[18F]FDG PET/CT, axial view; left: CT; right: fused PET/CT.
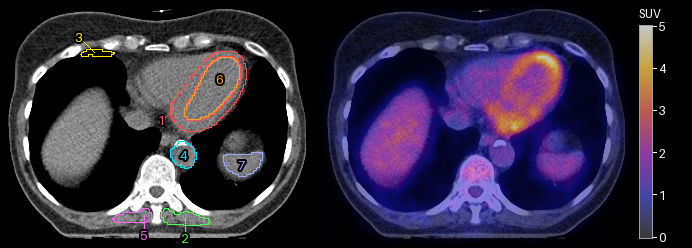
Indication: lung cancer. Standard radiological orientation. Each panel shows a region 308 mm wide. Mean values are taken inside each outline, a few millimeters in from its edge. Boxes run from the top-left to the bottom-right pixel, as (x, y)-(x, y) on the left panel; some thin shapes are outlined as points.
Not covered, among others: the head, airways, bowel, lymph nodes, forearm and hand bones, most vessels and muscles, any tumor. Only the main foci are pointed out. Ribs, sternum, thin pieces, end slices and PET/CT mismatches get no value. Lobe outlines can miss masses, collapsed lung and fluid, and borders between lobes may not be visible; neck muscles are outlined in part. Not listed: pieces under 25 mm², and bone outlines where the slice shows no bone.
Lower chest and upper abdomen.
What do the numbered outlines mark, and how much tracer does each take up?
1: myocardium, SUVmean about 2.8
2: left deep back muscles, SUVmean about 0.7
3: right middle lobe
4: aorta, SUVmean about 1.4
5: right deep back muscles, SUVmean about 0.7
6: left ventricle, SUVmean about 2.5
7: spleen, SUVmean about 1.8
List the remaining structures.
Liver: (43, 92)-(106, 176); SUVmean about 2.2
Left lower lobe: (180, 60)-(286, 208); SUVmean about 0.5
Right lower lobe: (29, 55)-(159, 210); SUVmean about 0.5
Stomach: (230, 135)-(239, 145)
Right atrium: (130, 88)-(151, 108)
Right ventricle: (141, 52)-(213, 105); SUVmean about 1.7
Inferior vena cava: (124, 111)-(149, 130); SUVmean about 1.2
Sternum: (146, 45)-(167, 50)
Vertebrae (parts of two levels): (130, 155)-(182, 210) and (150, 205)-(160, 222); SUVmean about 1.8
Right ribs: (61, 48)-(79, 57) and (32, 68)-(45, 82) and (26, 101)-(31, 117) and (24, 138)-(29, 159) and (38, 183)-(59, 205) and (108, 184)-(139, 213)
Left ribs: (246, 43)-(266, 56) and (278, 69)-(288, 87) and (286, 105)-(293, 125) and (284, 140)-(290, 162) and (174, 185)-(208, 214) and (252, 186)-(273, 205)